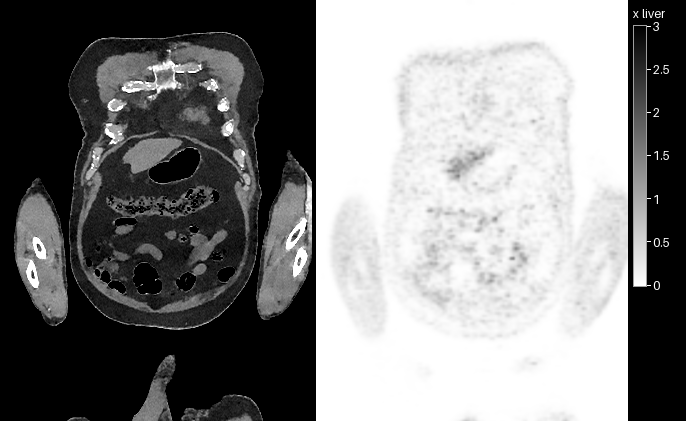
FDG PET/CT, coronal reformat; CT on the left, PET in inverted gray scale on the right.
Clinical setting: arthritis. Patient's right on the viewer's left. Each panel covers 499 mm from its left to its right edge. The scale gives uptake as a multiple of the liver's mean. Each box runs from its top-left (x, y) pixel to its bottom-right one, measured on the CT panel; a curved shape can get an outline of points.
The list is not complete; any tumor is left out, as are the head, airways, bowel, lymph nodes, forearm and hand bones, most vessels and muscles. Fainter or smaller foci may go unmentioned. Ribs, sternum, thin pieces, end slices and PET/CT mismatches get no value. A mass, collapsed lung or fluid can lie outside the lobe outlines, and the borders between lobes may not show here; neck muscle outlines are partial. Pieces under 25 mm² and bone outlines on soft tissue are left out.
The plane lies in the front part of the trunk.
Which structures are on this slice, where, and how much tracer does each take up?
Liver, (121, 137) to (181, 171), mean uptake on this slice 0.5 times the whole liver's mean. Stomach with its contents, (147, 146) to (201, 183), about 0.1 x liver. The right ventricle is at (188, 111) to (204, 118). The sternum is at (153, 57) to (174, 98) and (167, 50) to (170, 55). The right rib is at (107, 130) to (109, 134). Left ribs: (218, 99) to (228, 110) and (225, 120) to (232, 133).